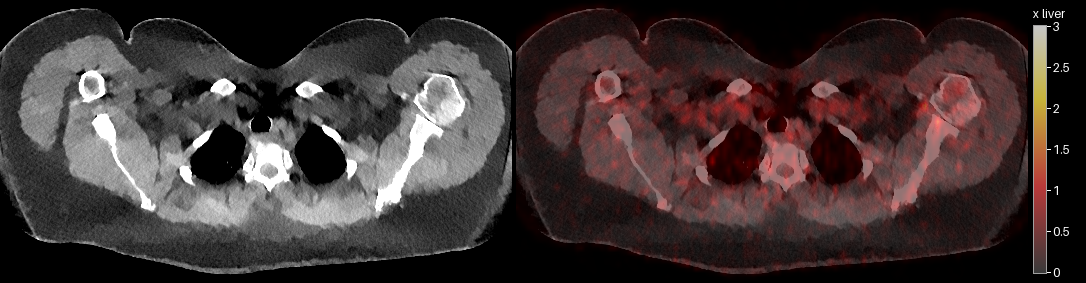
18F-FDG PET/CT, transverse slice; CT on the left, PET fused with CT on the right.
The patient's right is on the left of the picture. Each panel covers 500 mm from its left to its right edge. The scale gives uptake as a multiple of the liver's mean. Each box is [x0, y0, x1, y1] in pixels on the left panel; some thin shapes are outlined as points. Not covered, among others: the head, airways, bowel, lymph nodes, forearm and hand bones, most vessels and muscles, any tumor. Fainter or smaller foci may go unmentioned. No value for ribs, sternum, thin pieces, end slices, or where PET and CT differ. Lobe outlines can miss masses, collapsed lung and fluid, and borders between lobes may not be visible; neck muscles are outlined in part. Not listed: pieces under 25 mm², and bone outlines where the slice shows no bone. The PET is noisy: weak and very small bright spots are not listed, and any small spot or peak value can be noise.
Level of the thoracic inlet.
On this slice:
Left upper lobe: [295, 124, 349, 185]; mean uptake 0.2 times the liver's
Right upper lobe: [187, 124, 246, 185]; mean uptake 0.3 times the liver's
Left deep back muscles: [274, 184, 305, 209]; mean uptake 0.3 times the liver's
Right deep back muscles: [231, 182, 265, 211]; mean uptake 0.4 times the liver's
Left clavicle: [292, 81, 320, 99]
Right clavicle: [215, 80, 240, 96]
Left humerus: [418, 74, 463, 125]; mean uptake 0.6 times the liver's
Right humerus: [78, 69, 103, 99]; mean uptake 0.5 times the liver's
Left scapula: outline 418,114 441,124 443,131 424,144 423,154 407,173 397,202 378,211 379,195 393,185 410,157 411,132; mean uptake 0.6 times the liver's
Right scapula: outline 98,118 108,121 114,129 115,157 146,196 151,209 141,206 140,195 116,166 109,144 96,134 95,120; mean uptake 0.4 times the liver's
Vertebra: [250, 144, 287, 192]
Right ribs: [191, 131, 210, 149] and [242, 154, 253, 171] and [180, 167, 194, 184]
Left ribs: [321, 125, 342, 143] and [284, 152, 293, 169] and [348, 161, 356, 178]